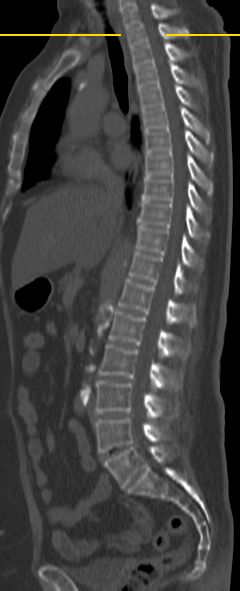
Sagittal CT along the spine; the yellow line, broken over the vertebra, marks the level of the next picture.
Level: T2.
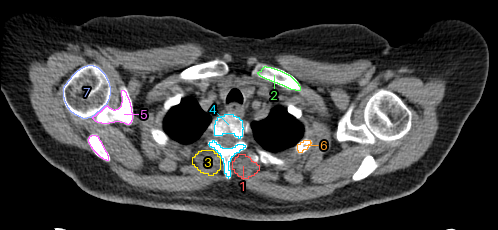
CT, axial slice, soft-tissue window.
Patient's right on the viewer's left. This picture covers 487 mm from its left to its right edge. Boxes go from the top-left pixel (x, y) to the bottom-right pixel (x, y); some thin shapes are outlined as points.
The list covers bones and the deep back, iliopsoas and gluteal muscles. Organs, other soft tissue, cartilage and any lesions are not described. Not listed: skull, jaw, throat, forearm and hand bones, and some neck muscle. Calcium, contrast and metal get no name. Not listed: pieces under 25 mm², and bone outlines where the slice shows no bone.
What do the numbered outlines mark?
1: left deep back muscles
2: left clavicle
3: right deep back muscles
4: T2 vertebra
5: right scapula
6: left 2nd rib
7: right humerus
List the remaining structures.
Part of T3: (249, 154) to (257, 160)
Left 1st rib: (288, 107) to (300, 118)
Left 3rd rib: (259, 151) to (280, 163)
Right 1st rib: (164, 96) to (179, 110)
Right 2nd rib: (152, 131) to (166, 143)
Right clavicle: (180, 61) to (222, 80)
Left humerus: (364, 91) to (411, 141)
Left scapula: (337, 110) to (377, 143) and (353, 156) to (377, 179)